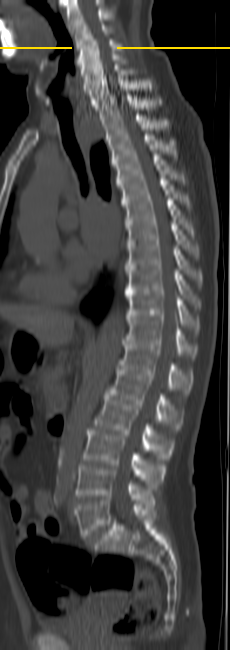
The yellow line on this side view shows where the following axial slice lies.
The slice is at C4.
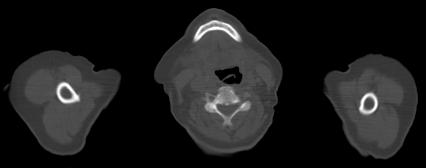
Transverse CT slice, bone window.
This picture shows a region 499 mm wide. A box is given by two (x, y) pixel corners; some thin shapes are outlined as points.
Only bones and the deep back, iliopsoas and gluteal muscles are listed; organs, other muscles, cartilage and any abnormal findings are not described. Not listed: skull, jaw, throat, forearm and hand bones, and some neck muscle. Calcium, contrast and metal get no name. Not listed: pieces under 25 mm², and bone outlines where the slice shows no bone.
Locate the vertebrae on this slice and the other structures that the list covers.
Part of C3 at (220, 86)-(229, 89). The C4 vertebra is at outline (229, 88) (239, 100) (228, 104) (217, 103) (215, 106) (222, 114) (231, 115) (247, 100) (249, 107) (232, 116) (231, 126) (223, 126) (224, 119) (217, 112) (206, 110) (206, 101) (203, 98) (206, 93) (215, 96) (219, 90) and (244, 93)-(249, 97). Left humerus: (359, 91)-(378, 114). The right humerus is at (55, 81)-(79, 103).